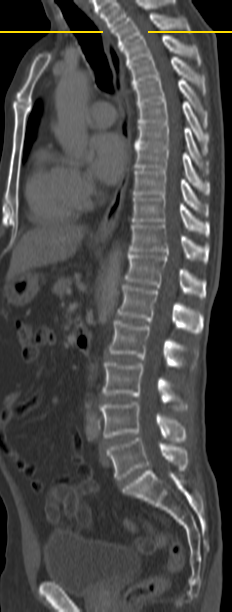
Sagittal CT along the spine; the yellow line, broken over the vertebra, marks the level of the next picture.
The line runs through the body of T2.
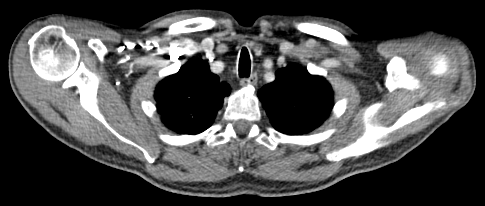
Axial CT, soft-tissue window.
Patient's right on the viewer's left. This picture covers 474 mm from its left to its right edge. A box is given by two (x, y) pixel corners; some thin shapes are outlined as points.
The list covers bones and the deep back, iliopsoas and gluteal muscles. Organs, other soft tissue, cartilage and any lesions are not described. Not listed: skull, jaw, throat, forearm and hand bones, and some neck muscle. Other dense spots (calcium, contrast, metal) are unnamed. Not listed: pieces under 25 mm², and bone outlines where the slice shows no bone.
[{"structure": "T2 vertebra", "location": "(224, 87)-(260, 119)"}, {"structure": "part of T3", "location": "(207, 124)-(234, 146) and (257, 133)-(276, 148) and (249, 126)-(259, 136)"}, {"structure": "left 1st rib", "location": "(307, 64)-(325, 75)"}, {"structure": "left 2nd rib", "location": "(334, 100)-(345, 115)"}, {"structure": "left 3rd rib", "location": "(268, 129)-(333, 143)"}, {"structure": "right 1st rib", "location": "(160, 64)-(179, 77)"}, {"structure": "right 2nd rib", "location": "(143, 101)-(156, 115)"}, {"structure": "right 3rd rib", "location": "outline (216, 125) (221, 125) (221, 127) (207, 139) (192, 140) (182, 145) (166, 142) (161, 137) (198, 135)"}, {"structure": "left clavicle", "location": "(297, 24)-(346, 44)"}, {"structure": "right clavicle", "location": "(169, 18)-(215, 33)"}, {"structure": "left humerus", "location": "(425, 51)-(453, 81)"}, {"structure": "right humerus", "location": "(29, 25)-(79, 81)"}, {"structure": "left scapula", "location": "outline (442, 98) (445, 98) (443, 105) (392, 131) (381, 144) (336, 160) (328, 157) (329, 153) (347, 146) (362, 134) (366, 110) (379, 107) (370, 120) (388, 126) (407, 110) and (386, 57)-(422, 91)"}, {"structure": "right scapula", "location": "outline (80, 62) (100, 77) (96, 97) (106, 122) (119, 135) (142, 148) (153, 158) (151, 162) (137, 147) (121, 140) (89, 113) (80, 104) (74, 86) (62, 86) and (89, 40)-(105, 60)"}, {"structure": "left deep back muscles", "location": "(246, 143)-(276, 166)"}, {"structure": "right deep back muscles", "location": "(204, 143)-(237, 168)"}]